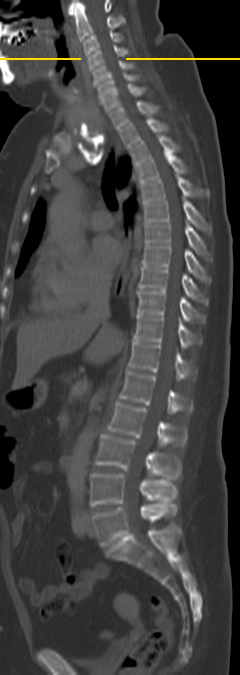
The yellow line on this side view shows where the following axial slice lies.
The slice is at C4.
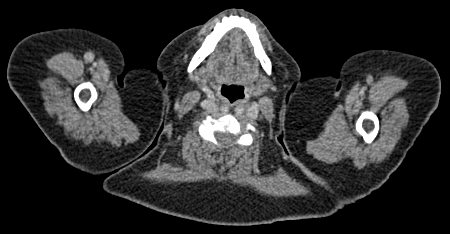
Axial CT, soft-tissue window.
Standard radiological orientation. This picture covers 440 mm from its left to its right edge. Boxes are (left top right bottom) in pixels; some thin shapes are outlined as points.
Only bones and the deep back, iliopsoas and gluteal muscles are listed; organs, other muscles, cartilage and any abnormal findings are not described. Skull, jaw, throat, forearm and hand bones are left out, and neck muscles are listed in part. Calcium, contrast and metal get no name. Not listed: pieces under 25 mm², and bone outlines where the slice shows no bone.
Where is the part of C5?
At (241 135 251 140).
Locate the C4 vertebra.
At (199 115 238 142) and (239 140 251 143) and (247 124 254 129).
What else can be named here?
Right humerus: (74 82 96 110)
Left humerus: (357 111 378 142)